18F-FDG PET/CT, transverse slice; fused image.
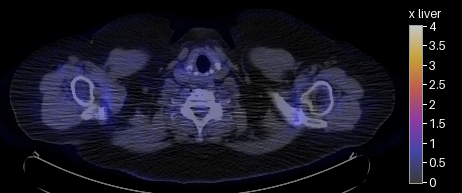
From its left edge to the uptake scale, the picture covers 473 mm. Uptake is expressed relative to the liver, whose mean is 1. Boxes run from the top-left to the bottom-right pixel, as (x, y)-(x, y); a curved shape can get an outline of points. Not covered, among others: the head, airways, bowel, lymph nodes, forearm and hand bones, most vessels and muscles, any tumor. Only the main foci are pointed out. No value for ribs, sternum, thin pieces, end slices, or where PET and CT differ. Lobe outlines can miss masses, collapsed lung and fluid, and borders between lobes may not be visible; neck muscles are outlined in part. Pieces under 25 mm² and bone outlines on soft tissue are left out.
The slice passes through the lower neck.
Structures:
- Left paraspinal muscles (part): (205, 121)-(228, 139); about 0.2 x liver
- Right paraspinal muscles (part): (171, 117)-(193, 137); about 0.2 x liver
- Left clavicle: (275, 95)-(302, 124)
- Left humerus: (302, 81)-(332, 116); about 0.2 x liver
- Right humerus: (71, 75)-(93, 107); about 0.5 x liver
- Left scapula: (303, 112)-(325, 126)
- Right scapula: (82, 105)-(101, 118)
- Vertebrae (parts of two levels): (192, 89)-(211, 95) and outline (211, 94) (214, 98) (229, 100) (220, 109) (221, 114) (218, 117) (210, 118) (203, 125) (199, 137) (201, 139) (198, 139) (194, 121) (185, 116) (178, 105) (173, 105) (171, 98) (178, 100) (191, 95) (203, 97)